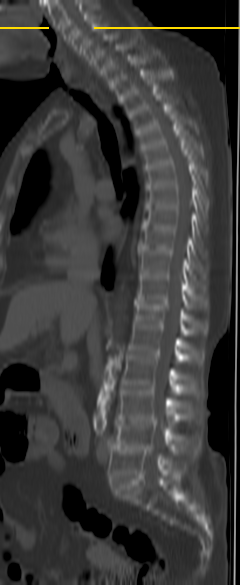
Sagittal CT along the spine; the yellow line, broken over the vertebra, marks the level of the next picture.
The line crosses the C3 vertebral body.
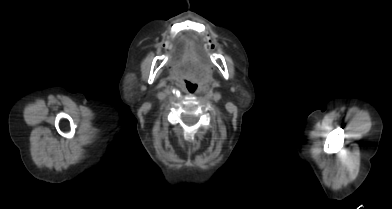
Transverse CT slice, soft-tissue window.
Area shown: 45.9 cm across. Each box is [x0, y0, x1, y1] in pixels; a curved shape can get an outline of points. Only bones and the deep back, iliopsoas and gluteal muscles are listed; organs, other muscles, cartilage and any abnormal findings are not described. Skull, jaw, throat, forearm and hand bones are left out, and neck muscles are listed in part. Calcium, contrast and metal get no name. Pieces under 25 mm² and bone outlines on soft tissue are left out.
Anatomy:
- Part of C2: [185, 95, 194, 102]
- C3 vertebra: [168, 102, 200, 124] and [206, 105, 211, 109]
- Part of C4: [182, 114, 209, 139]
- Left humerus: [324, 129, 343, 152]
- Right humerus: [55, 113, 74, 138]